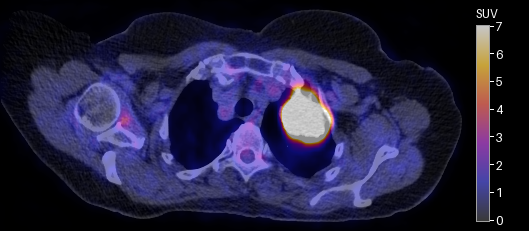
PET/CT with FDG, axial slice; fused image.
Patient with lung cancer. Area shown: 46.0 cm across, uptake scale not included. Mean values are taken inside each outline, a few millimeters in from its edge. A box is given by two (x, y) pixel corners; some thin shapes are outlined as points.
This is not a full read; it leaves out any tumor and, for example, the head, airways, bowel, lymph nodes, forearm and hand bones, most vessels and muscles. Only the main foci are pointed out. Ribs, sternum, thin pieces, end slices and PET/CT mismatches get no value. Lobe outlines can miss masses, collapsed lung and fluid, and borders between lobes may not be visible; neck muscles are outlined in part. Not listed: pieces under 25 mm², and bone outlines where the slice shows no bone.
Thoracic level.
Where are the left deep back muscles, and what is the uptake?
At (251, 172)-(280, 197); SUVmean 0.9.
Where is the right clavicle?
At (217, 75)-(230, 84).
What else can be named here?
Vertebrae (parts of two levels): (235, 124)-(259, 134) and (215, 130)-(271, 180); SUVmean 1.6
Right ribs: (186, 56)-(219, 83) and (160, 118)-(168, 138) and outline (227, 141) (230, 144) (230, 151) (220, 157) (214, 167) (209, 166) (205, 171) (191, 178) (181, 178) (177, 175) (177, 173) (195, 170) (211, 163) (223, 151) and (163, 153)-(171, 163)
Left ribs: (275, 62)-(303, 86) and (318, 91)-(333, 124) and (334, 144)-(342, 157) and (264, 145)-(269, 155) and (324, 167)-(339, 180)
Right scapula: outline (118, 120) (124, 128) (143, 138) (138, 148) (122, 148) (117, 153) (115, 168) (119, 184) (109, 180) (102, 162) (112, 146) (95, 135); SUVmean 1.1
Right upper lobe: (169, 82)-(240, 167); SUVmean 0.5
Right humerus: (74, 83)-(120, 133); SUVmean 0.7
Left scapula: outline (384, 144) (393, 146) (397, 154) (384, 160) (361, 187) (360, 195) (369, 200) (368, 204) (355, 205) (353, 195) (346, 190) (326, 192) (312, 203) (325, 188) (334, 190) (363, 178); SUVmean 1.1
Right deep back muscles: (209, 168)-(240, 191); SUVmean 0.8
Sternum: (221, 53)-(275, 77)
Left upper lobe: outline (286, 90) (291, 90) (289, 96) (277, 110) (285, 134) (292, 140) (310, 145) (321, 142) (330, 131) (334, 145) (328, 163) (310, 175) (297, 174) (286, 166) (261, 132) (264, 113) (269, 105) (280, 100); SUVmean 0.8
An area of increased uptake lies in the chest, left of the midline, next to the left upper lobe, covering (280, 83)-(332, 146); peak above SUV 7, the top of the scale. Focal uptake at the level of the chest, 12 cm right of the midline, next to the right scapula and the right humerus, at (122, 117)-(127, 123): peak SUV 3.5 in this picture.